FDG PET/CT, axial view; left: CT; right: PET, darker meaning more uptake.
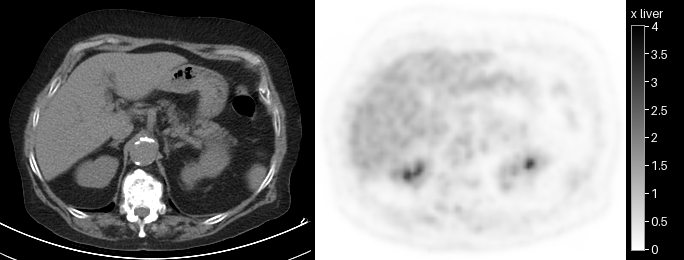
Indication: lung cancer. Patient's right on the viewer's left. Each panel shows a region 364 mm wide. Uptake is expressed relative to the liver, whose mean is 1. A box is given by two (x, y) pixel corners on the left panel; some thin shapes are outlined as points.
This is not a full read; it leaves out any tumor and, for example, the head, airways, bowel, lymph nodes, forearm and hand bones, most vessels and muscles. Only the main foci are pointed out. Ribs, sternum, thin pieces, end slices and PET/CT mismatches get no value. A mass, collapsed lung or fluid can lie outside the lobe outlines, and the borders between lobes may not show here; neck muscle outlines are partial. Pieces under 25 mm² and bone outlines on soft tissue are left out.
Abdominal level.
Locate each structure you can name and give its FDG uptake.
Anatomy and uptake:
- Left adrenal gland: (163, 141)-(175, 157)
- Right adrenal gland: (110, 140)-(121, 149)
- Left kidney: (183, 153)-(228, 186)
- Right kidney: (76, 157)-(118, 188); mean uptake 1.8 times the liver's
- Liver: (35, 51)-(187, 179) and (135, 110)-(142, 113); mean uptake on this slice 1.0 times the whole liver's mean
- Right lower lobe: (101, 203)-(112, 211)
- Pancreas: (208, 126)-(237, 152) and outline (161, 100) (174, 105) (174, 112) (178, 118) (176, 122) (183, 124) (185, 128) (184, 135) (176, 134) (174, 131) (174, 123) (170, 121) (167, 115) (169, 107) (162, 106)
- Spleen: (247, 164)-(265, 189)
- Stomach: (157, 64)-(228, 121); mean uptake 0.7 times the liver's
- Aorta: (130, 139)-(156, 164); mean uptake 0.8 times the liver's
- Inferior vena cava: (112, 122)-(133, 139); mean uptake 1.0 times the liver's
- Portal and splenic vein: (185, 136)-(201, 147) and (107, 103)-(114, 109)
- Left deep back muscles: (148, 219)-(196, 236); mean uptake 0.5 times the liver's
- Right deep back muscles: (85, 217)-(135, 234); mean uptake 0.4 times the liver's
- Vertebrae (parts of two levels): (124, 170)-(160, 218) and (129, 218)-(137, 221) and (139, 218)-(155, 236); mean uptake 0.6 times the liver's
- Right ribs: (48, 79)-(61, 95) and (33, 105)-(39, 126) and (29, 149)-(41, 178) and (68, 208)-(87, 218)
- Left ribs: (260, 88)-(269, 103) and (275, 114)-(279, 135) and (258, 166)-(273, 191) and (160, 206)-(164, 211) and (203, 214)-(225, 224)
Increased uptake in or close to the left kidney lies at (210, 159)-(218, 168); peak uptake 3.0 times the liver's mean. Increased uptake in or close to the right kidney lies at (88, 165)-(107, 180); peak uptake 2.9 times the liver's mean.